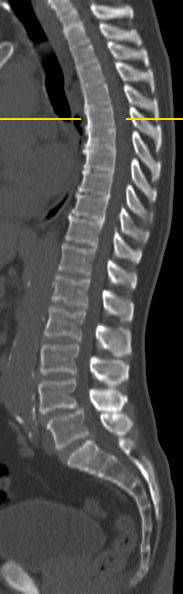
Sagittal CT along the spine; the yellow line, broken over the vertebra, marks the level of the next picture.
The line runs through the body of T6.
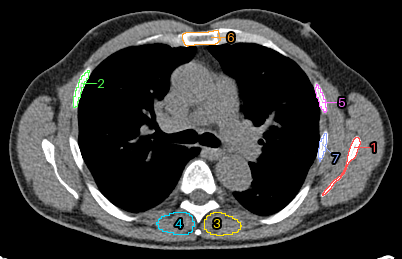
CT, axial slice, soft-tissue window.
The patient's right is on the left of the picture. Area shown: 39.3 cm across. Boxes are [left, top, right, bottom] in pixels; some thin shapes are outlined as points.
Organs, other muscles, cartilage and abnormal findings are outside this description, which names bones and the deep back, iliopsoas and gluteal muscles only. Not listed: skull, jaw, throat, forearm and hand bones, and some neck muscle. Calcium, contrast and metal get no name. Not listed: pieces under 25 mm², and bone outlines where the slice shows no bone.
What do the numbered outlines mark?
1: left scapula
2: right rib 4
3: left paraspinal muscles
4: right paraspinal muscles
5: left rib 4
6: sternum
7: left rib 5
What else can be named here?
T6: [182, 161, 214, 194] and [181, 201, 218, 220]
Left rib 3: [264, 41, 286, 55]
Left rib 6: outline 304,189 306,192 302,200 288,215 272,223 261,221 282,212
Right rib 5: [70, 139, 81, 171]
Right rib 6: outline 90,187 97,190 124,215 135,218 124,220 110,214 96,200
Right scapula: outline 44,140 52,144 57,173 76,193 76,197 59,180 52,164 47,160 42,147